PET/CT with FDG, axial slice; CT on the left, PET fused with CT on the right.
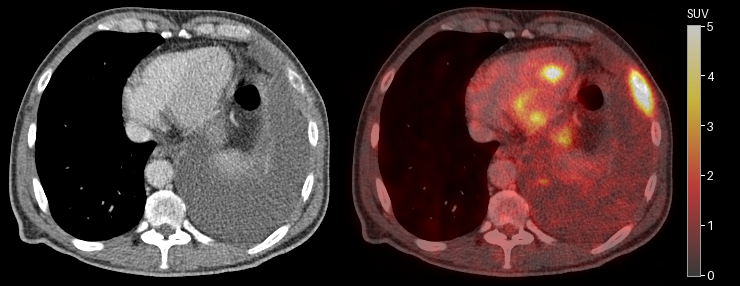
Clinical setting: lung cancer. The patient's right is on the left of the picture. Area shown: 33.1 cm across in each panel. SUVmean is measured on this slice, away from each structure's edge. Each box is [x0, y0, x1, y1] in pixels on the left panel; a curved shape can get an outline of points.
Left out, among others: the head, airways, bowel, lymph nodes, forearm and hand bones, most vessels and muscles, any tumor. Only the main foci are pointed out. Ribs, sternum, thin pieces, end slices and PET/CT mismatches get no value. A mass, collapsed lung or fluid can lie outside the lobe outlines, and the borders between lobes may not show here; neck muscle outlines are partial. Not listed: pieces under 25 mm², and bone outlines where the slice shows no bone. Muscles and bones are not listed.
Level of the lung bases and upper abdomen.
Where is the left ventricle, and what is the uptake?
At [191, 56, 225, 108]; SUVmean about 4.1.
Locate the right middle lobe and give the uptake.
At [39, 32, 162, 115]; SUVmean about 0.2.
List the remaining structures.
Myocardium: [168, 47, 235, 131]; SUVmean about 2.2
Right atrium: [120, 82, 159, 128]; SUVmean about 1.0
Spleen: [217, 152, 242, 169]
Right lower lobe: [36, 99, 155, 240]; SUVmean about 0.4
Right ventricle: [136, 47, 208, 109]; SUVmean about 1.2
Inferior vena cava: [125, 121, 150, 141]; SUVmean about 1.0
Aorta: [145, 159, 170, 186]; SUVmean about 1.2
A focus of increased uptake lies in the chest, left of the midline, at [285, 70, 310, 115]; peak over SUV 5, where the scale ends.